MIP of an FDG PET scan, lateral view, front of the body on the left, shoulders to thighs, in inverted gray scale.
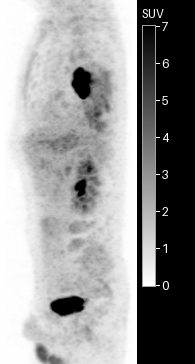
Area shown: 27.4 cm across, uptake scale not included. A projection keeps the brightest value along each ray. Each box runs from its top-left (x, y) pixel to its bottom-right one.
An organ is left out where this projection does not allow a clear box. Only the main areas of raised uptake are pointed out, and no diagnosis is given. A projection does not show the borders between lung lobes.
| Structure | Location | Uptake |
|---|---|---|
| bladder | (45, 294) to (87, 319) | peak above the display maximum of SUV 7 |
| kidney region | (62, 149) to (104, 220) | peak above the display maximum of SUV 7 |
Increased uptake at the level of the chest covers (69, 62) to (111, 123) (peak above the display maximum of SUV 7). A focus of increased uptake lies at the level of the region below the hip bones, at (36, 345) to (46, 361); SUV up to 5.0 here. There is a focus of increased uptake at the level of the lower chest or upper abdomen (SUV up to 4.3 here), at (95, 120) to (103, 128). Focal uptake at the level of the region below the hip bones, at (48, 356) to (59, 363): SUV up to 4.3 here. Focal uptake at the level of the chest, at (69, 56) to (74, 63): SUV up to 2.9 here.